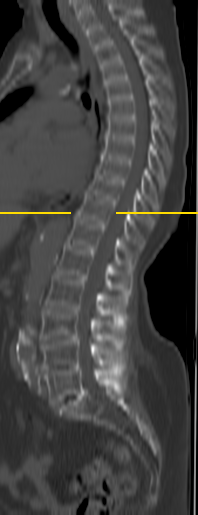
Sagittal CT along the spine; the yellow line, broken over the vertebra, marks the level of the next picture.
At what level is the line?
The line runs through the body of T11.
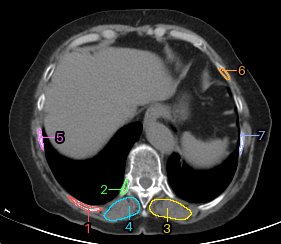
Axial CT, soft-tissue window.
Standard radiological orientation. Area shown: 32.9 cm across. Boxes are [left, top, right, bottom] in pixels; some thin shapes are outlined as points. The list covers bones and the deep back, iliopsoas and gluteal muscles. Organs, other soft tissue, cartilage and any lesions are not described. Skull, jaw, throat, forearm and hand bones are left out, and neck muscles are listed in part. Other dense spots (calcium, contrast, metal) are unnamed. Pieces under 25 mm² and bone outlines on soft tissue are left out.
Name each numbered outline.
1: right 10th rib
2: right 11th rib
3: left deep back muscles
4: right deep back muscles
5: right 9th rib
6: left 7th rib
7: left 9th rib
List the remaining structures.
Part of T10: [138, 191, 155, 207]
T11 vertebra: [129, 146, 161, 191]
Left 8th rib: [235, 97, 241, 110]
Left 10th rib: [198, 195, 223, 209]
Left 11th rib: [162, 179, 173, 196]
Right 7th rib: [44, 69, 52, 80]
Right 8th rib: [38, 95, 43, 110]